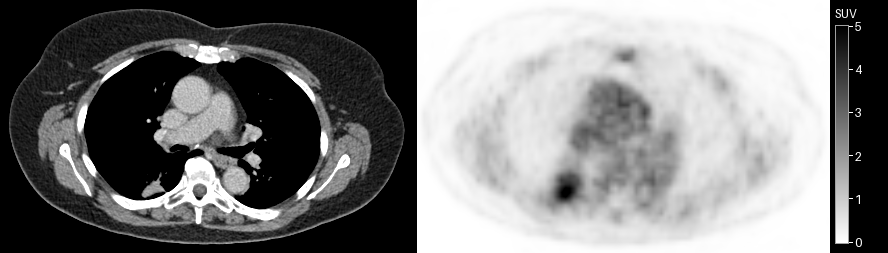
18F-FDG PET/CT, axial slice; left: CT; right: PET, darker meaning more uptake.
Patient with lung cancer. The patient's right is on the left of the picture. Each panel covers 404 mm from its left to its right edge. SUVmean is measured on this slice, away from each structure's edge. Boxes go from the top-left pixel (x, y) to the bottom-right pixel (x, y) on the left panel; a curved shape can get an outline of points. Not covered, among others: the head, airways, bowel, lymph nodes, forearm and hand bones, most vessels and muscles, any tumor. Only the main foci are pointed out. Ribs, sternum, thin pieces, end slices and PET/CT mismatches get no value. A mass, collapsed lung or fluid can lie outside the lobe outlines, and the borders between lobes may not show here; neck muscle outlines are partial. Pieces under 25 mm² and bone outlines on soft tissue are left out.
Chest.
[{"structure": "left lower lobe", "location": "(237, 146) to (319, 209)", "uptake": "SUVmean 0.8"}, {"structure": "right lower lobe", "location": "(88, 142) to (199, 199)", "uptake": "SUVmean 0.8"}, {"structure": "left upper lobe", "location": "(219, 59) to (319, 156)", "uptake": "SUVmean 0.7"}, {"structure": "right upper lobe", "location": "(85, 53) to (199, 156)", "uptake": "SUVmean 0.7"}, {"structure": "aorta", "location": "(172, 76) to (208, 113) and (223, 165) to (248, 193)", "uptake": "SUVmean 2.7"}, {"structure": "pulmonary artery", "location": "(169, 93) to (231, 141) and (251, 156) to (259, 164)", "uptake": "SUVmean 2.7"}, {"structure": "left deep back muscles", "location": "(203, 207) to (238, 224)", "uptake": "SUVmean 1.0"}, {"structure": "right deep back muscles", "location": "(157, 203) to (193, 221)", "uptake": "SUVmean 1.1"}, {"structure": "left scapula", "location": "(309, 155) to (349, 197)"}, {"structure": "right scapula", "location": "(59, 144) to (89, 193)"}, {"structure": "sternum", "location": "(193, 46) to (224, 62)"}, {"structure": "vertebrae (parts of two levels)", "location": "(186, 157) to (214, 179) and outline (195, 180) (210, 182) (213, 192) (228, 203) (230, 212) (211, 201) (195, 204) (185, 199) (174, 206) (165, 206) (171, 197) (184, 191) (189, 182) and (195, 208) to (201, 222)"}, {"structure": "right ribs", "location": "(102, 60) to (130, 81) and (78, 105) to (87, 132) and (83, 156) to (94, 176) and outline (183, 177) (184, 187) (159, 206) (129, 209) (114, 198) (156, 199) (170, 192)"}, {"structure": "left ribs", "location": "(288, 73) to (315, 101) and (320, 133) to (327, 155) and (297, 177) to (313, 199) and outline (218, 181) (224, 191) (242, 205) (254, 210) (273, 210) (278, 213) (271, 218) (262, 219) (239, 212) (217, 193) (215, 184)"}]
A focus of increased uptake lies in the chest, right of the midline, next to a right rib, at (146, 188) to (152, 196); peak above SUV 5, the top of the scale.